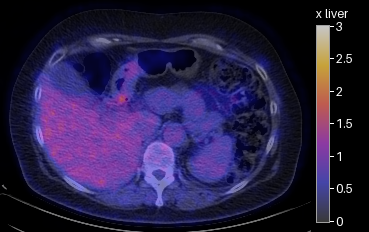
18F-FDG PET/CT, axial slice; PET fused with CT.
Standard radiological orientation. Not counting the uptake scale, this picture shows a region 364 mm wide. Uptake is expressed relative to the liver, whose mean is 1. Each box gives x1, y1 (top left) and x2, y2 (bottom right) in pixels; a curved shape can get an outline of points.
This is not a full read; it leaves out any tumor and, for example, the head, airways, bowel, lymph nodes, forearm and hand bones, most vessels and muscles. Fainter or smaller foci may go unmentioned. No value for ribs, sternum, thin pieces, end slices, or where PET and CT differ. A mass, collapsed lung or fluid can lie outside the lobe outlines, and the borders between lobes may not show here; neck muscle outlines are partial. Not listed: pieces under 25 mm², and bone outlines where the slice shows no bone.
The slice passes through the abdomen.
The gallbladder is at x1=51 y1=63 x2=101 y2=110, mean uptake 0.6 times the liver's. Liver x1=39 y1=82 x2=160 y2=187: here 1.1 times the whole liver's mean. Pancreas, x1=145 y1=86 x2=224 y2=132, mean uptake 0.7 times the liver's. Spleen, x1=186 y1=136 x2=231 y2=182, mean uptake 0.8 times the liver's. The stomach is at x1=112 y1=47 x2=199 y2=92, mean uptake 0.3 times the liver's. The aorta is at x1=163 y1=123 x2=187 y2=146, mean uptake 0.8 times the liver's. Inferior vena cava: x1=139 y1=127 x2=153 y2=140. The portal and splenic vein is at x1=112 y1=111 x2=132 y2=119. Left deep back muscles, x1=163 y1=186 x2=209 y2=208, mean uptake 0.4 times the liver's. Right deep back muscles x1=108 y1=186 x2=155 y2=205: mean uptake 0.6 times the liver's. Vertebrae (parts of two levels) at x1=143 y1=142 x2=173 y2=183 and x1=151 y1=182 x2=168 y2=206. Right ribs: x1=49 y1=50 x2=64 y2=65 and x1=35 y1=85 x2=40 y2=100 and x1=36 y1=126 x2=42 y2=145 and x1=63 y1=177 x2=92 y2=193. Left ribs: x1=256 y1=65 x2=267 y2=79 and x1=271 y1=101 x2=276 y2=114 and x1=266 y1=137 x2=273 y2=152 and x1=225 y1=180 x2=247 y2=193.